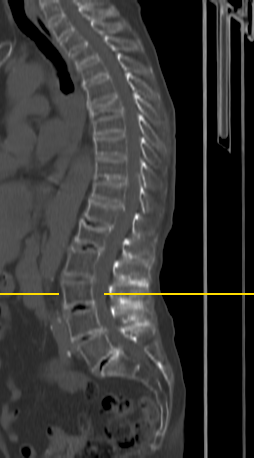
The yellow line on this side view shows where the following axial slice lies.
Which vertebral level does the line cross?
The slice is at L3.
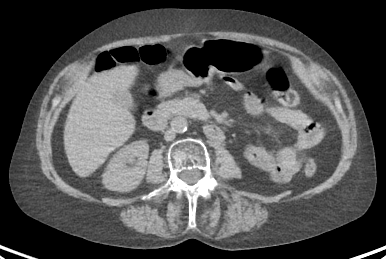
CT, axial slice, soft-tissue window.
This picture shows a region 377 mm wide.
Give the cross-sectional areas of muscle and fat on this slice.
Skeletal muscle: 110 cm², mean density 3 HU
Subcutaneous fat: 202 cm², mean density -108 HU
Visceral fat: 139 cm²